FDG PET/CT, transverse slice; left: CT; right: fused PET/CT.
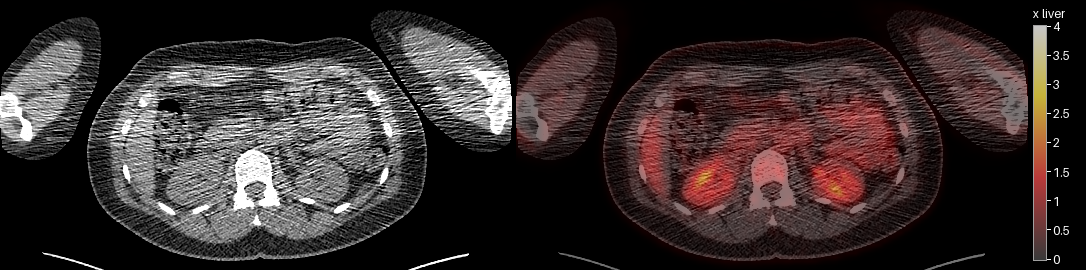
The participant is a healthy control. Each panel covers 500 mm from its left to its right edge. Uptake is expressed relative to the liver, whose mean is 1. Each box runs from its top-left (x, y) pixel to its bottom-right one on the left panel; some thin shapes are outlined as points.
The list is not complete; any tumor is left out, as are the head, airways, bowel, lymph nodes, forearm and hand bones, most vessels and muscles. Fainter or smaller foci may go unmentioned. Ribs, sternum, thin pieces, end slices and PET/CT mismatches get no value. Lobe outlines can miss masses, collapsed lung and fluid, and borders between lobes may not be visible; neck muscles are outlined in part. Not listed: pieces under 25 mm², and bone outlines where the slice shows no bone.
The slice passes through the abdomen.
The left kidney is at (296, 159) to (347, 201), mean uptake 1.3 times the liver's. The right kidney is at (167, 158) to (220, 204), mean uptake 1.4 times the liver's. The liver is at (126, 96) to (158, 198), mean uptake on this slice 0.8 times the whole liver's mean. The pancreas is at (209, 119) to (246, 138), mean uptake 0.6 times the liver's. Spleen at (355, 182) to (370, 204). Aorta at (258, 133) to (272, 146). The inferior vena cava is at (219, 138) to (238, 151). Left deep back muscles (264, 201) to (327, 236): mean uptake 0.2 times the liver's. Right deep back muscles, (183, 205) to (251, 240), mean uptake 0.2 times the liver's. Left psoas: (277, 168) to (282, 178). The right psoas is at (224, 173) to (231, 184). The left humerus is at (485, 80) to (511, 132), mean uptake 0.1 times the liver's. The right humerus is at (0, 93) to (32, 140), mean uptake 0.2 times the liver's. Vertebrae (parts of two levels), (234, 150) to (279, 209) and (258, 197) to (270, 206) and (241, 201) to (253, 207) and (254, 216) to (259, 224), mean uptake 0.9 times the liver's. Right ribs at (140, 99) to (145, 106) and (121, 120) to (130, 133) and (123, 165) to (130, 179) and (158, 204) to (174, 213) and (194, 205) to (208, 213). Left ribs: (368, 91) to (382, 104) and (385, 124) to (391, 136) and (380, 168) to (387, 183) and (300, 197) to (313, 203) and (335, 204) to (348, 212).
On PET there is increased uptake at (316, 186) to (323, 193), in or next to the left kidney (peak uptake 2.1 times the liver's mean). Increased uptake in or close to the right kidney lies at (183, 172) to (193, 184); peak uptake 2.4 times the liver's mean.